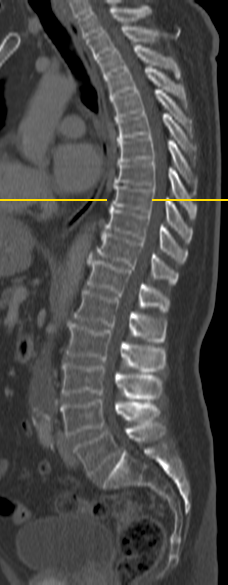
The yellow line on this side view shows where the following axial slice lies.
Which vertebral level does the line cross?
The slice is at T9.
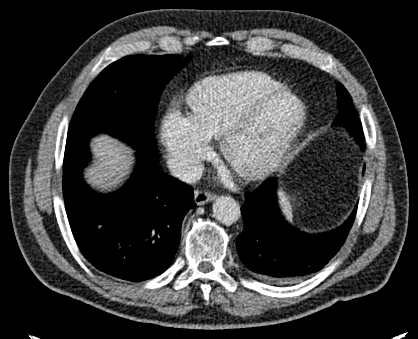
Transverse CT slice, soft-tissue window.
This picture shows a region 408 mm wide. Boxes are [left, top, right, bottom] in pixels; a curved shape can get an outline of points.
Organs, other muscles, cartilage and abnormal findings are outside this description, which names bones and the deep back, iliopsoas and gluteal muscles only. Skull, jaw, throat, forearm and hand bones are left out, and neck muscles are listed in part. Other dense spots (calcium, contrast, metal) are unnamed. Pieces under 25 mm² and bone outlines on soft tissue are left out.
On this slice:
- Part of T8: [201, 284, 209, 298]
- T9 vertebra: [175, 221, 235, 291]
- Left 7th rib: [361, 108, 375, 147]
- Left 8th rib: [356, 182, 369, 226]
- Left 9th rib: outline 327,268 329,272 325,277 295,295 278,297 242,284 243,280 247,280 270,287 295,287 320,275
- Right 7th rib: [56, 119, 66, 169]
- Right 8th rib: outline 56,198 63,205 81,263 91,275 76,260 62,235 56,217
- Right 9th rib: outline 180,259 183,260 183,264 175,271 170,280 160,286 145,287 149,282 173,267
- Left deep back muscles: [212, 285, 261, 311]
- Right deep back muscles: [150, 287, 198, 304]